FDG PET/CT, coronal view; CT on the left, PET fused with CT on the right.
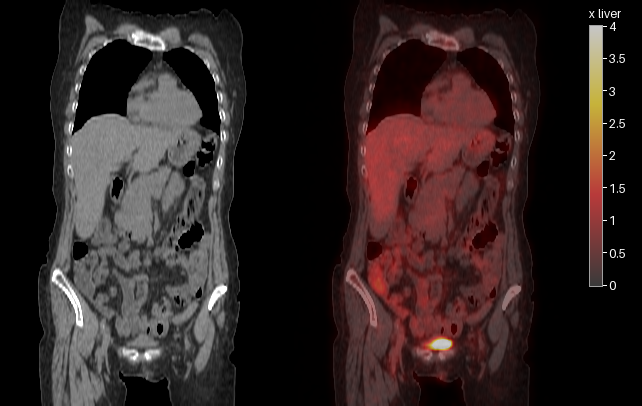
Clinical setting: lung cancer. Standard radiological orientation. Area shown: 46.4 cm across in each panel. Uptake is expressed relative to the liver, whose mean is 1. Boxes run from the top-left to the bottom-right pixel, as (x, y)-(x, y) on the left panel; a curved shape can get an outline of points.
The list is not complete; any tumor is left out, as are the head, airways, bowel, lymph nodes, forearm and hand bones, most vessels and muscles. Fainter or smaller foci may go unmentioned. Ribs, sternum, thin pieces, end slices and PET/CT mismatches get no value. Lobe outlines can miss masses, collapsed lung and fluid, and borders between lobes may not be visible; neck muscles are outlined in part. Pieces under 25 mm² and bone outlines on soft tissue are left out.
The plane lies in the front part of the trunk.
Structures:
- Liver: (72, 116)-(181, 239); here 1.0 times the whole liver's mean
- Left lower lobe: (201, 119)-(219, 133)
- Right lower lobe: outline (97, 109) (103, 109) (100, 115) (90, 115) (89, 118) (86, 118) (85, 121) (82, 122) (80, 127) (76, 127) (75, 130) (73, 130) (75, 119) (76, 116) (79, 115) (79, 112) (96, 112) and (119, 112)-(122, 115) and (110, 109)-(113, 111)
- Right middle lobe: (76, 81)-(130, 115); mean uptake 0.3 times the liver's
- Left upper lobe: (164, 50)-(219, 121); mean uptake 0.2 times the liver's
- Right upper lobe: (82, 41)-(150, 86); mean uptake 0.2 times the liver's
- Pancreas: (114, 166)-(170, 227); mean uptake 0.7 times the liver's
- Stomach: (168, 128)-(200, 168) and (165, 172)-(182, 202); mean uptake 0.8 times the liver's
- Myocardium: outline (173, 91) (188, 91) (189, 94) (195, 97) (201, 112) (197, 124) (192, 124) (191, 127) (175, 127) (174, 124) (168, 121) (163, 106) (166, 97) (168, 94) (172, 94); mean uptake 0.6 times the liver's
- Right atrium: (125, 84)-(145, 121); mean uptake 0.6 times the liver's
- Left ventricle: (172, 94)-(196, 124); mean uptake 0.7 times the liver's
- Right ventricle: (145, 78)-(176, 127); mean uptake 0.7 times the liver's
- Left external iliac or femoral artery: (185, 334)-(189, 349)
- Right external iliac or femoral artery: (100, 319)-(104, 333)
- Right femoral artery: (96, 347)-(100, 358)
- Right external iliac or femoral vein: (101, 328)-(109, 355)
- Portal and splenic vein: (122, 156)-(130, 161)
- Pulmonary artery: (161, 75)-(168, 77)
- Right gluteus medius: (52, 300)-(63, 330); mean uptake 0.3 times the liver's
- Right gluteus minimus: (59, 290)-(72, 327); mean uptake 0.3 times the liver's
- Left iliopsoas: (195, 303)-(209, 343); mean uptake 0.2 times the liver's
- Right iliopsoas: (78, 297)-(99, 355); mean uptake 0.4 times the liver's
- Left ilium: (209, 284)-(225, 308)
- Left pubic bone near the pubic tubercle: (145, 350)-(157, 358)
- Right ilium: outline (56, 269) (61, 272) (79, 303) (82, 315) (81, 327) (76, 324) (76, 312) (65, 290) (52, 280) (53, 272); mean uptake 0.6 times the liver's
- Right pubic bone near the pubic tubercle: (123, 350)-(137, 358)
- Sternum: (134, 31)-(165, 49)
- Right ribs: (104, 41)-(109, 46) and (89, 53)-(93, 58) and (81, 66)-(85, 74) and (75, 84)-(80, 93) and (72, 103)-(77, 111) and (69, 122)-(72, 133) and (67, 147)-(71, 155) and (67, 166)-(72, 174)
- Left ribs: (205, 59)-(208, 68) and (212, 75)-(218, 83) and (217, 94)-(222, 102) and (220, 112)-(224, 121) and (220, 131)-(225, 140) and (217, 156)-(222, 168) and (215, 181)-(218, 186)
There is increased uptake at (134, 337)-(157, 349) (peak above 4 times the liver's mean, the top of the scale).